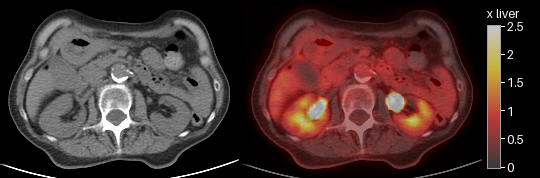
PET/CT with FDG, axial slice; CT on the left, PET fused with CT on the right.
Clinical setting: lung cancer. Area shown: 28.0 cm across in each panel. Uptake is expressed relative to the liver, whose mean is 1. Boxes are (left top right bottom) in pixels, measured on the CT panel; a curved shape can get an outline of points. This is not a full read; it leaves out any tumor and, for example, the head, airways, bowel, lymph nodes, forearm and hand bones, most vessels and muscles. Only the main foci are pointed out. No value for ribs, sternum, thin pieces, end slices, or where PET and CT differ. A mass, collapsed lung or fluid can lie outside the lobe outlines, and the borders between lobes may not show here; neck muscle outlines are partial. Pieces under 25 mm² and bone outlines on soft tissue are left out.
Abdominal level.
[{"structure": "gallbladder", "location": "(50 56 63 65)"}, {"structure": "left kidney", "location": "(150 97 188 133)", "uptake": "mean uptake 1.3 times the liver's"}, {"structure": "right kidney", "location": "(40 94 85 137)", "uptake": "mean uptake 1.4 times the liver's"}, {"structure": "liver", "location": "(26 68 54 117) and (50 30 74 48)", "uptake": "mean uptake on this slice 0.9 times the whole liver's mean"}, {"structure": "pancreas", "location": "outline 105,54 113,54 113,60 103,66 92,66 86,75 79,73 82,67"}, {"structure": "stomach", "location": "(68 38 104 51)"}, {"structure": "aorta", "location": "(111 63 127 79)", "uptake": "mean uptake 0.8 times the liver's"}, {"structure": "inferior vena cava", "location": "(88 70 105 84)"}, {"structure": "left deep back muscles", "location": "(123 127 168 153)", "uptake": "mean uptake 0.4 times the liver's"}, {"structure": "right deep back muscles", "location": "(63 134 114 155)", "uptake": "mean uptake 0.4 times the liver's"}, {"structure": "left psoas", "location": "(135 93 145 117)"}, {"structure": "right psoas", "location": "(89 100 96 121)"}, {"structure": "vertebra", "location": "outline 115,85 127,89 131,97 130,106 127,114 113,108 104,118 113,126 118,126 128,116 134,122 119,132 119,152 117,138 111,129 96,130 90,127 97,125 102,119 99,107 102,89", "uptake": "mean uptake 0.6 times the liver's"}, {"structure": "right ribs", "location": "(21 110 25 118) and (48 136 55 140)"}, {"structure": "left ribs", "location": "(214 81 219 90) and (208 113 214 121) and (180 132 187 135)"}]
On PET there is increased uptake at (143 93 160 111) and (166 118 172 122), in or next to the left kidney (brightest of these: peak over 2.5 x liver, where the scale ends). Increased uptake in or close to the right kidney lies at (56 117 63 124) and (65 100 82 118); highest among them: peak over 2.5 x liver, where the scale ends.